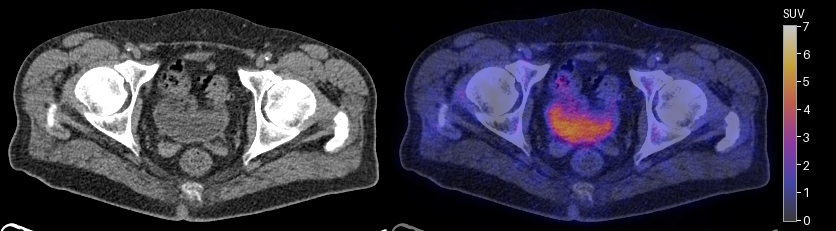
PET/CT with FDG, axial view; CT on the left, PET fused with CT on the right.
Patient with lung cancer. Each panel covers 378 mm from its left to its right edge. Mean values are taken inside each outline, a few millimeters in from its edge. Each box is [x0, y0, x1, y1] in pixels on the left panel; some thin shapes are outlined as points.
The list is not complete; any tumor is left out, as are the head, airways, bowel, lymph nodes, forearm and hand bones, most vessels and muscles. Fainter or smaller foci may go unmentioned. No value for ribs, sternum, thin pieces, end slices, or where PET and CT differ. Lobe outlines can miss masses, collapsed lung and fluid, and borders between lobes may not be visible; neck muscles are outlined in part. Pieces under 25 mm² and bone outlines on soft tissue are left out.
Pelvis.
Bladder, [186, 108, 227, 139] and [159, 87, 181, 106], SUV up to 4.7 here. Left external iliac or femoral artery at [264, 52, 272, 60]. The right external iliac or femoral artery is at [125, 43, 132, 51]. The left external iliac or femoral vein is at [256, 55, 264, 66]. Right external iliac or femoral vein at [131, 47, 140, 57]. Left gluteus maximus [214, 150, 357, 199]: mean SUV 0.6. Right gluteus maximus, outline 39,135 59,143 84,141 95,144 161,181 166,187 166,196 153,199 92,169 42,159 33,151 33,141, mean SUV 0.7. The right gluteus medius is at [27, 95, 55, 131], mean SUV 1.0. Right gluteus minimus at [54, 110, 61, 117]. Left iliopsoas muscle, [277, 52, 312, 74], mean SUV 0.8. Right iliopsoas muscle, [82, 40, 119, 60], mean SUV 0.8. Left pelvic bone around the acetabulum, outline 239,69 247,72 270,70 280,77 275,88 263,93 261,108 265,115 266,109 277,123 298,130 289,140 259,152 247,162 244,155 256,136 256,109 253,93 242,83 237,72, mean SUV 1.3. Right pelvic bone around the acetabulum outline 128,60 144,66 158,64 153,76 138,89 130,113 130,132 136,144 133,149 88,120 88,113 109,112 117,105 128,87 113,70 114,66: mean SUV 1.1. Coccyx or lowest sacrum: [184, 183, 200, 196]. Left femur, [264, 79, 317, 129] and [326, 111, 349, 151], mean SUV 0.9. Right femur [74, 66, 127, 115] and [47, 104, 55, 126]: mean SUV 0.8.
On PET there is increased uptake at [161, 111, 211, 139], in or next to the bladder (SUV up to 5.0 here).